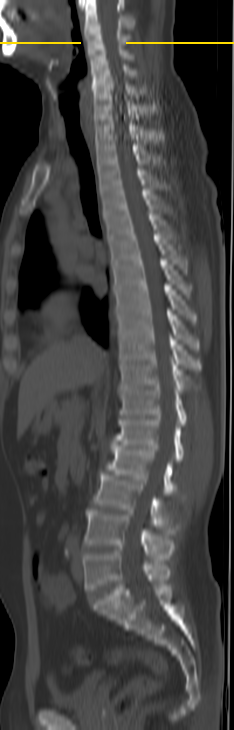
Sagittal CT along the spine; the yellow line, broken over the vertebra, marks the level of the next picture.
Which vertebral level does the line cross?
The line runs through the body of C3.
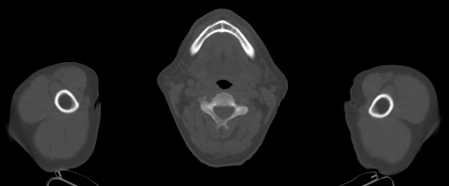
Axial CT, bone window.
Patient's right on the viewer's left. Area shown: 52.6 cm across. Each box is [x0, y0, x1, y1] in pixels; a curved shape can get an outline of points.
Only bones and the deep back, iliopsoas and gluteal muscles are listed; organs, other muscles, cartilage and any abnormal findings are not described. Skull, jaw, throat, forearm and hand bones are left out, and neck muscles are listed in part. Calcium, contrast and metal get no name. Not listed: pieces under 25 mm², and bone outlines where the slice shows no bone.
Labeled structures:
C3: outline 223,92 231,95 238,107 246,107 247,110 244,114 229,119 226,122 227,128 217,128 213,118 201,109 198,99 205,97 205,101 210,103 217,94
Left humerus: [368, 93, 393, 118]
Right humerus: [54, 89, 78, 113]